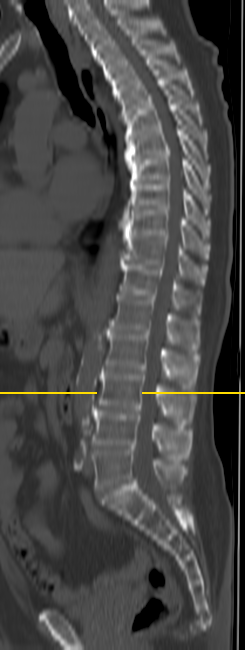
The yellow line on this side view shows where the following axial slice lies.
The line crosses the L3 vertebral body.
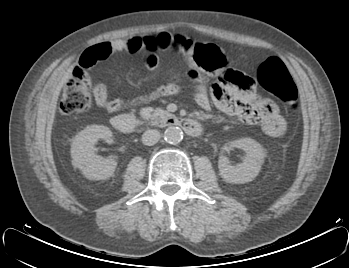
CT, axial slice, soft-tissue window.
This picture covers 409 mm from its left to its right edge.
Cross-sectional areas at the third lumbar vertebra:
Skeletal muscle: 220 cm², mean density -0 HU
Visceral fat: 240 cm²
Subcutaneous fat: 186 cm²